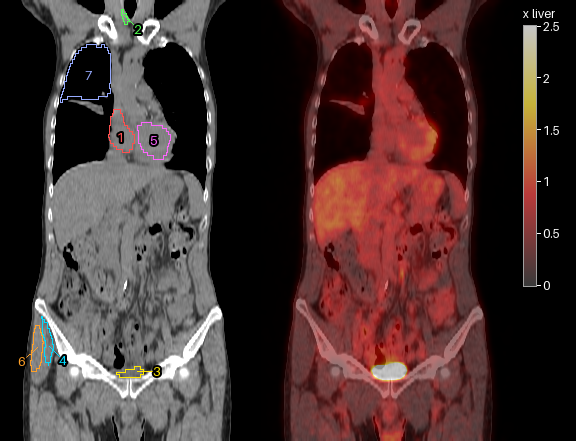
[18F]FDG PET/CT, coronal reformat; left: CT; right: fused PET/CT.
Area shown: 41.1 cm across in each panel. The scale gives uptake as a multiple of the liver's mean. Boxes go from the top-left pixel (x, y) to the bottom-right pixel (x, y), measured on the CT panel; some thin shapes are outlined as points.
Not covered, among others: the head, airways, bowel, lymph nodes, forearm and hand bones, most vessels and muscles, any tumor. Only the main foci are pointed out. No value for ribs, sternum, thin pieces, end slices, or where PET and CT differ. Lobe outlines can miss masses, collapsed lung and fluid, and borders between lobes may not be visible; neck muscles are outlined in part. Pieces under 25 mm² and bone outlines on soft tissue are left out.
The plane lies in the middle of the trunk.
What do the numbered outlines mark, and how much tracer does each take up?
1: right atrium, about 0.7 x liver
2: right lobe of the thyroid
3: bladder, peak above the display maximum of 2.5 x liver
4: right gluteus minimus, about 0.3 x liver
5: left ventricle, about 0.8 x liver
6: right gluteus medius, about 0.3 x liver
7: upper lobe of the right lung, about 0.2 x liver
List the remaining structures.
Liver: (53, 163) to (164, 249); here 1.0 times the whole liver's mean
Lower lobe of the left lung: (166, 134) to (205, 187); about 0.2 x liver
Lower lobe of the right lung: (53, 103) to (109, 180) and (85, 100) to (96, 105); about 0.1 x liver
Middle lobe of the right lung: (104, 103) to (112, 118)
Upper lobe of the left lung: (145, 44) to (205, 143); about 0.2 x liver
Pancreas: (146, 206) to (159, 224); about 0.8 x liver
Spleen: (185, 172) to (201, 215); about 0.6 x liver
Stomach with its contents: (149, 172) to (182, 218); about 0.9 x liver
Left lobe of the thyroid: (131, 9) to (140, 21)
Heart muscle: outline (153, 119) (162, 119) (175, 131) (176, 140) (173, 155) (168, 162) (145, 162) (144, 159) (139, 159) (135, 152) (135, 141) (137, 141) (142, 152) (146, 153) (147, 156) (152, 156) (153, 160) (163, 160) (164, 156) (167, 155) (171, 134) (162, 124) (152, 124)
Aorta: (121, 66) to (143, 121) and (121, 216) to (134, 274); about 0.7 x liver
Left external iliac artery: (158, 341) to (163, 349)
Right common iliac artery: (118, 275) to (126, 296)
Right iliac artery: (92, 322) to (96, 343)
Left external iliac or femoral vein: (155, 347) to (163, 362)
Right external iliac or femoral vein: (92, 344) to (100, 359)
IVC: (105, 200) to (118, 237) and (108, 144) to (125, 165) and (110, 244) to (118, 265); about 0.8 x liver
Pulmonary artery: (135, 84) to (151, 102); about 0.8 x liver
Left gluteus medius: (209, 332) to (223, 365); about 0.2 x liver
Left gluteus minimus: (202, 328) to (216, 368); about 0.2 x liver
Left iliopsoas muscle: (163, 322) to (203, 356) and (179, 378) to (197, 399); about 0.3 x liver
Right iliopsoas muscle: (53, 316) to (88, 356) and (58, 382) to (74, 396); about 0.4 x liver
Left iliac bone, acetabulum and pubis: outline (168, 357) (179, 357) (173, 377) (154, 377) (153, 381) (146, 384) (136, 396) (130, 396) (130, 378) (145, 378) (152, 369) (155, 369); about 0.4 x liver
Left iliac bone: outline (214, 307) (218, 307) (220, 310) (220, 318) (216, 318) (215, 321) (208, 325) (202, 343) (197, 347) (194, 356) (185, 359) (185, 347) (194, 335) (200, 331); about 0.4 x liver
Right iliac bone, acetabulum and pubis: outline (39, 297) (40, 300) (43, 300) (51, 321) (61, 332) (75, 356) (80, 357) (81, 353) (85, 353) (86, 357) (91, 357) (106, 372) (115, 375) (116, 378) (126, 378) (128, 391) (126, 396) (121, 396) (119, 391) (112, 384) (103, 381) (102, 377) (84, 377) (80, 365) (77, 365) (76, 362) (69, 362) (68, 359) (60, 356) (51, 331) (51, 325) (45, 316) (41, 315) (36, 309) (35, 303); about 0.5 x liver
Left clavicle: (138, 22) to (159, 43); about 0.3 x liver
Right clavicle: (98, 16) to (117, 40); about 0.4 x liver
Left femur: (179, 366) to (188, 377)
Right femur: (70, 366) to (79, 377)
Right ribs: (90, 38) to (102, 46) and (71, 50) to (74, 58) and (60, 75) to (64, 83) and (54, 97) to (58, 105) and (51, 119) to (55, 127) and (51, 134) to (54, 146) and (48, 156) to (52, 168) and (49, 185) to (52, 196) and (48, 210) to (51, 221)
Left ribs: (158, 38) to (173, 46) and (187, 50) to (191, 55) and (198, 69) to (203, 77) and (204, 91) to (208, 99) and (207, 113) to (210, 124) and (206, 134) to (210, 146) and (206, 156) to (210, 171) and (204, 191) to (207, 199)